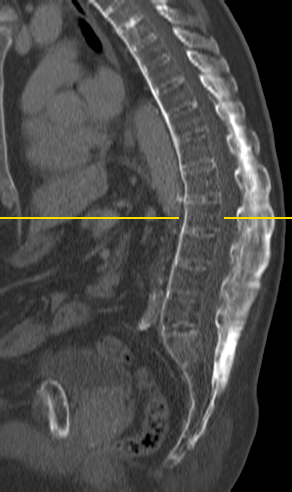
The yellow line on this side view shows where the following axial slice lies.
The line runs through the body of L2.
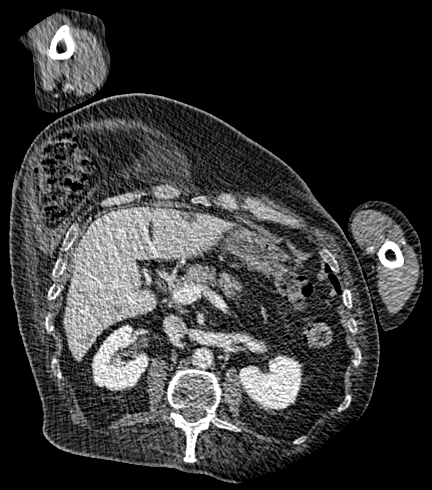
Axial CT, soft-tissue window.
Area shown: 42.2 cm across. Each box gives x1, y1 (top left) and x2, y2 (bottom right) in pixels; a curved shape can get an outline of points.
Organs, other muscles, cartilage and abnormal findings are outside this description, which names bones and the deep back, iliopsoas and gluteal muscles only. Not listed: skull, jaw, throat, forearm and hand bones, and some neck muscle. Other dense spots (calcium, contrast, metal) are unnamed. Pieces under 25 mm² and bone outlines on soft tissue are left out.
Labeled structures:
- L2 vertebra: outline 184,370 200,370 214,375 220,398 214,415 238,429 233,431 208,423 195,436 194,462 185,460 187,435 176,426 171,415 180,415 192,424 210,413 198,406 179,408 171,405 168,400 170,381 176,373
- Left humerus: x1=378 y1=242 x2=403 y2=267
- Right humerus: x1=49 y1=25 x2=74 y2=58
- Left deep back muscles: x1=199 y1=432 x2=263 y2=466
- Right deep back muscles: x1=121 y1=427 x2=183 y2=460
- Left psoas: x1=225 y1=370 x2=240 y2=412
- Right psoas: x1=147 y1=359 x2=164 y2=408
- Right ribs: x1=64 y1=226 x2=77 y2=249 and x1=53 y1=259 x2=64 y2=274 and x1=48 y1=286 x2=61 y2=298 and x1=45 y1=316 x2=53 y2=329 and x1=51 y1=359 x2=60 y2=377
- Left ribs: x1=321 y1=250 x2=337 y2=269 and x1=342 y1=290 x2=351 y2=305 and x1=348 y1=319 x2=357 y2=331 and x1=355 y1=349 x2=360 y2=365 and x1=339 y1=395 x2=351 y2=409 and x1=295 y1=436 x2=304 y2=443